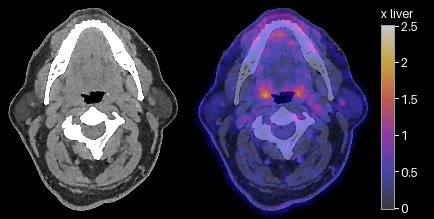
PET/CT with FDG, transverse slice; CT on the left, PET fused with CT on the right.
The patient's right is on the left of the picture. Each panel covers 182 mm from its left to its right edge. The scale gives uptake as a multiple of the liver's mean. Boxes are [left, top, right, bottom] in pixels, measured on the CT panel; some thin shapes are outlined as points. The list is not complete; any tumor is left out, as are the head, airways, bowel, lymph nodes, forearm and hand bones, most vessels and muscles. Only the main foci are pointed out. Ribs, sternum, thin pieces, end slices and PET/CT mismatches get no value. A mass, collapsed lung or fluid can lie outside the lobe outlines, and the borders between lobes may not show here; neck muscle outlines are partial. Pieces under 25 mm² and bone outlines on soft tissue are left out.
Level of the upper cervical spine.
Outlined structures:
- Cervical vertebrae (parts of two levels): [83, 106, 103, 125] and outline 115,114 125,122 118,125 103,146 100,152 102,159 93,158 85,142 78,139 70,141 70,134 78,128 86,139 95,142 106,133 107,123 116,121 and [64, 128, 71, 139]
A focus of increased uptake lies at the level of the upper neck, right of the midline, in front of the spine, at [71, 89, 80, 97]; peak uptake 2.1 times the liver's mean. There is a focus of increased uptake at the level of the upper neck, left of the midline, in front of the spine (peak uptake 1.6 times the liver's mean), at [105, 90, 111, 95].